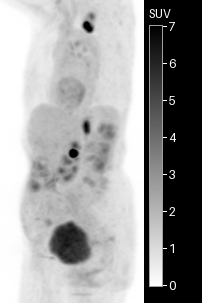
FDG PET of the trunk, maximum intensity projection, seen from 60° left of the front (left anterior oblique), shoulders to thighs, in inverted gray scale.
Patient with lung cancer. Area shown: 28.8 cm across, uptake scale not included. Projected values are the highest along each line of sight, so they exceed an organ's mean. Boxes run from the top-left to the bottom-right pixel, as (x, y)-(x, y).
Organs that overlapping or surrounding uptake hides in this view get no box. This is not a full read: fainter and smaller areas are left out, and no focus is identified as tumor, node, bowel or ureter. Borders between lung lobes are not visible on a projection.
Visible uptake, head to foot:
- Liver: (27, 104)-(89, 183); projected value about SUV 1.9
- Left kidney: (85, 120)-(121, 183); peak SUV 4.2 in this picture
- Right kidney: (48, 138)-(85, 188); peak SUV 5.0 in this picture
- Urinary bladder: (48, 230)-(91, 266); peak SUV 6.6 in this picture
There is a focus of increased uptake in the left lung field, in or next to the left upper lobe (peak above SUV 7, the top of the scale), at (80, 11)-(96, 33).
There is also increased uptake at (53, 221)-(87, 240) and (68, 148)-(79, 158) on this projection (highest among them: peak above SUV 7, the top of the scale).